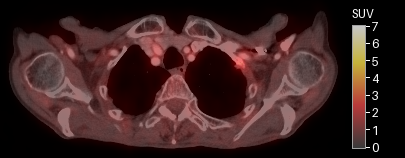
18F-FDG PET/CT, transverse slice; fused image.
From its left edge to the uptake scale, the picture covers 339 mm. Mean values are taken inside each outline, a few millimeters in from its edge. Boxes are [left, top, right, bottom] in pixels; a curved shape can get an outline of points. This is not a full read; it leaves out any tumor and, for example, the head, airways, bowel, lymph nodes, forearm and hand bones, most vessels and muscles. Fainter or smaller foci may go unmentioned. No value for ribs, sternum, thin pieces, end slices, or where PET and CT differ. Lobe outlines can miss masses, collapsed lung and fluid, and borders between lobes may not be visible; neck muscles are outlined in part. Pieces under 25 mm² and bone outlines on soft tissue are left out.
Lower neck and top of the chest.
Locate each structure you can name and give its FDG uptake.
Anatomy and uptake:
- Left upper lobe: [186, 47, 245, 116]; SUVmean about 0.5
- Right upper lobe: [108, 45, 168, 113]; SUVmean about 0.5
- Right thyroid lobe: [159, 39, 165, 47]
- Left deep back muscles: [178, 122, 200, 138]; SUVmean about 0.9
- Right deep back muscles: [144, 121, 170, 138]; SUVmean about 0.9
- Left clavicle: [187, 21, 221, 44]; SUVmean about 0.6
- Right clavicle: [126, 18, 161, 37]; SUVmean about 0.7
- Left humerus: [287, 52, 324, 90]; SUVmean about 0.4
- Right humerus: [24, 52, 65, 95]; SUVmean about 0.4
- Left scapula: outline 285,74 305,91 291,95 287,100 295,113 290,129 281,134 283,118 279,109 273,106 238,136 261,110 263,99 279,86; SUVmean about 0.7
- Right scapula: outline 65,76 75,87 90,95 87,103 70,103 70,136 63,132 57,119 68,101 49,96; SUVmean about 0.7
- Vertebrae (parts of two levels): [161, 74, 191, 100] and [178, 104, 205, 129] and [160, 107, 174, 118] and [146, 116, 159, 126]; SUVmean about 1.3
- Right ribs: [108, 47, 127, 67] and [100, 85, 105, 98] and [151, 97, 161, 112] and [109, 110, 122, 120]
- Left ribs: [221, 46, 242, 63] and [249, 85, 256, 96] and outline 192,97 195,99 197,108 203,114 213,119 228,122 230,126 214,128 208,126 190,108 189,103 and [244, 105, 253, 116]